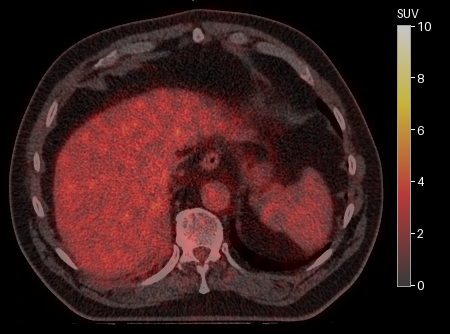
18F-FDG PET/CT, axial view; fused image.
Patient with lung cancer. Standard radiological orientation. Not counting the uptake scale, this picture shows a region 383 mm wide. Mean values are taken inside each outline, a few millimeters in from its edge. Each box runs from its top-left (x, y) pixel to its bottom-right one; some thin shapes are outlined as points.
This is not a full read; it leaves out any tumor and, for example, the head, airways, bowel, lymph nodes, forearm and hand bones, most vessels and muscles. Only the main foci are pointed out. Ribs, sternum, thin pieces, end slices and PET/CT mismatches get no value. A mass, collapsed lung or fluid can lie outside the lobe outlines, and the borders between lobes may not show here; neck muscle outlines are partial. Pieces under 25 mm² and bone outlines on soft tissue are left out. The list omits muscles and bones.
Lower chest and upper abdomen.
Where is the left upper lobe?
At (320, 103) to (339, 128).
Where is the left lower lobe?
Outline (231, 221) (237, 240) (252, 254) (285, 265) (299, 265) (284, 270) (263, 270) (249, 264) (232, 245) (229, 237).
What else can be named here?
Stomach: (251, 163) to (271, 185)
Aorta: (200, 181) to (230, 210); SUVmean about 2.5
Liver: (52, 88) to (228, 277); SUVmean about 2.9
Spleen: (249, 168) to (333, 250); SUVmean about 2.1
Inferior vena cava: (166, 152) to (182, 170)